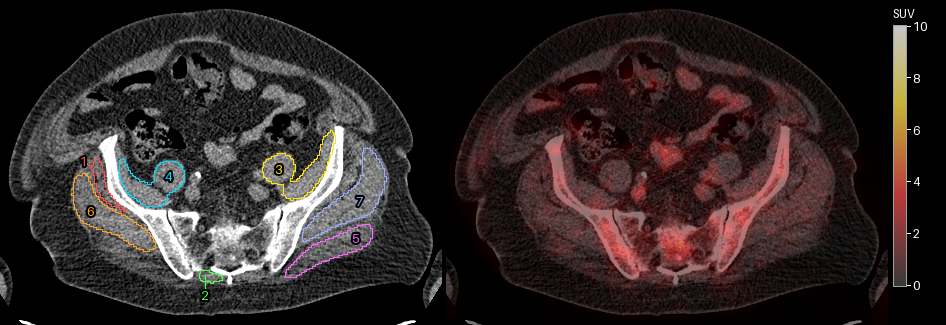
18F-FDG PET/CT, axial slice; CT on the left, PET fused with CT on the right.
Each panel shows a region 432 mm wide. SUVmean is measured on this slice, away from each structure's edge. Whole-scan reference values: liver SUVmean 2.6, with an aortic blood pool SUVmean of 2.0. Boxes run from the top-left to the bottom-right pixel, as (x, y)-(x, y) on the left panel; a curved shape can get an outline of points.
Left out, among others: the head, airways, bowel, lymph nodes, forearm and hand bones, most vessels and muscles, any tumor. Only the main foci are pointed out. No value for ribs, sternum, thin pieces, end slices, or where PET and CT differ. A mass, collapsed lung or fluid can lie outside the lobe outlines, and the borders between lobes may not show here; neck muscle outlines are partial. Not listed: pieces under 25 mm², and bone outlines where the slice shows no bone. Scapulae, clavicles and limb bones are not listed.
Pelvic level.
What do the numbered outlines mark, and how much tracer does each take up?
1: right gluteus minimus, SUVmean about 0.9
2: right deep back muscles
3: left iliopsoas, SUVmean about 0.9
4: right iliopsoas, SUVmean about 0.9
5: left gluteus maximus, SUVmean about 0.6
6: right gluteus medius, SUVmean about 0.8
7: left gluteus medius, SUVmean about 1.0
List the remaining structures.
Left iliac artery: (254, 170)-(262, 178)
Right iliac artery: (190, 172)-(199, 183)
Left iliac vein: (251, 185)-(269, 200)
Right iliac vein: (185, 184)-(198, 198)
Left deep back muscles: (245, 273)-(258, 280)
Right gluteus maximus: outline (100, 236) (115, 239) (129, 252) (162, 265) (169, 272) (170, 281) (159, 283) (106, 257) (97, 248); SUVmean about 0.7
Left gluteus minimus: outline (345, 138) (352, 138) (361, 145) (358, 171) (346, 191) (323, 204) (323, 199) (342, 177); SUVmean about 0.7
Left hip bone: outline (337, 126) (343, 128) (342, 177) (336, 188) (311, 210) (300, 227) (296, 245) (288, 259) (277, 271) (272, 271) (272, 247) (283, 217) (281, 209) (302, 200) (317, 188) (329, 165); SUVmean about 2.4
Right hip bone: outline (112, 135) (116, 135) (113, 150) (120, 185) (141, 206) (165, 210) (168, 225) (187, 257) (188, 279) (172, 271) (151, 230) (140, 217) (109, 193) (105, 158) (98, 146); SUVmean about 2.3
Sacrum: (168, 209)-(279, 283); SUVmean about 2.0